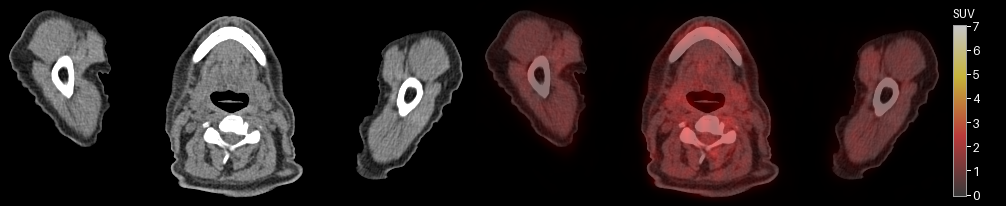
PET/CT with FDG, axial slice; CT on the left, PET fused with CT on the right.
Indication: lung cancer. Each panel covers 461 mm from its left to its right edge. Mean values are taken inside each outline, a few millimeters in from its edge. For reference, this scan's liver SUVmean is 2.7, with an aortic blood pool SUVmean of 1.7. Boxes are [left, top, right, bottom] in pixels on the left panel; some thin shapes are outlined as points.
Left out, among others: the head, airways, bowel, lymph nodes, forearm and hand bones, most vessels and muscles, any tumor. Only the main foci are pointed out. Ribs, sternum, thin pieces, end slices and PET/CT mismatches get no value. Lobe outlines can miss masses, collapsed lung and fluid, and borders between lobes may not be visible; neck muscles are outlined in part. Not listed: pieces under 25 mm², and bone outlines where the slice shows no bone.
Level of the middle cervical spine.
| Structure | Location | Uptake |
|---|---|---|
| left humerus | [397, 77, 422, 116] | mean SUV 0.6 |
| right humerus | [52, 55, 73, 97] | mean SUV 0.6 |
| cervical vertebrae (parts of two levels) | [220, 115, 241, 131] and [236, 123, 247, 133] and [204, 128, 219, 139] and [233, 131, 259, 147] and [207, 138, 223, 147] and [224, 151, 229, 162] | - |